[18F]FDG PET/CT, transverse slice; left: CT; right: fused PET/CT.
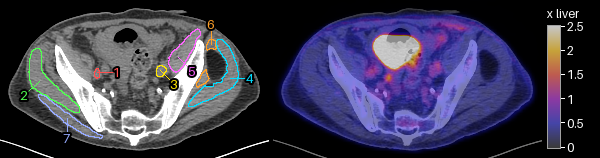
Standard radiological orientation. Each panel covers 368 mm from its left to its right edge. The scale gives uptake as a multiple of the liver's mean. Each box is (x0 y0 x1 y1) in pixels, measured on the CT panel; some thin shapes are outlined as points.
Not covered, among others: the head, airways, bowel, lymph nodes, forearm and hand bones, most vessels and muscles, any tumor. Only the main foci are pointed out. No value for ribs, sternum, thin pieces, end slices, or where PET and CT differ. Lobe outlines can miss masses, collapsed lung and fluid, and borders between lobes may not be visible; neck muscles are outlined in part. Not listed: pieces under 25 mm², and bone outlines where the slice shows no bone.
Pelvis.
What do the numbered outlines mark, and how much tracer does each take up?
1: right iliac artery
2: right gluteus medius, mean uptake 0.3 times the liver's
3: left iliac vein
4: left gluteus medius, mean uptake 0.3 times the liver's
5: left iliopsoas, mean uptake 0.5 times the liver's
6: left gluteus minimus, mean uptake 0.4 times the liver's
7: right gluteus maximus, mean uptake 0.3 times the liver's
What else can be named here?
Left iliac artery: (161 58 167 68)
Right iliac vein: (102 65 108 73)
Right deep back muscles: (112 135 126 139)
Left gluteus maximus: outline 234,87 232,99 220,111 177,134 168,135 173,131 172,128 189,114 216,100; mean uptake 0.3 times the liver's
Right gluteus minimus: outline 46,45 52,51 51,65 53,70 60,76 68,90 63,89 46,69 44,59 44,47; mean uptake 0.4 times the liver's
Right iliopsoas: (56 36 92 78); mean uptake 0.5 times the liver's
Left ilium: outline 198,39 204,45 203,67 173,123 167,127 167,95 173,79 193,54; mean uptake 0.5 times the liver's
Right ilium: outline 55,46 60,47 72,68 91,84 92,99 101,128 95,129 89,124 73,92 61,77 57,68; mean uptake 0.5 times the liver's
Sacrum: (94 93 166 145); mean uptake 0.5 times the liver's
Further areas of uptake in the abdomen or pelvis: (100 35 146 68); peak above 2.5 times the liver's mean, the top of the scale.